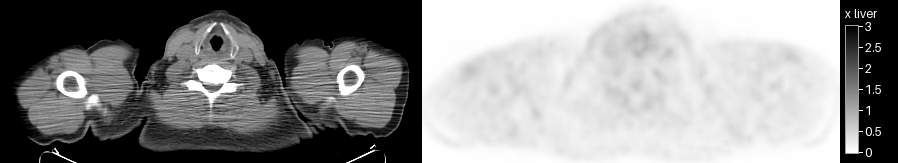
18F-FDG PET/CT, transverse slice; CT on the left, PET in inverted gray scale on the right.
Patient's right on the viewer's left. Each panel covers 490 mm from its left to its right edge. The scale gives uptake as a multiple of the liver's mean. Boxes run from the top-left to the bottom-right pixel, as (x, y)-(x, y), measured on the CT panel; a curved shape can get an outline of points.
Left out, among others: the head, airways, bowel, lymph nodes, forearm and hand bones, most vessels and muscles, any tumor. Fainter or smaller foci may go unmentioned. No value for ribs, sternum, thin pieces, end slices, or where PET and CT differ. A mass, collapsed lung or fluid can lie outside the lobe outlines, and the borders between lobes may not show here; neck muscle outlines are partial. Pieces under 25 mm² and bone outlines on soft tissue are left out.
The slice passes through the lower neck.
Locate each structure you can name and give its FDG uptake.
Left paraspinal muscles (part) (217, 97)-(239, 123): about 0.4 x liver. The right paraspinal muscles (part) are at (177, 94)-(204, 120), about 0.4 x liver. Left humerus (338, 65)-(363, 94): about 0.3 x liver. Right humerus, (57, 71)-(85, 97), about 0.4 x liver. Right scapula at (91, 98)-(96, 102). The cervical vertebrae (parts of two levels) are at (189, 65)-(235, 82) and (221, 77)-(228, 81) and outline (187, 81) (198, 82) (211, 94) (217, 92) (225, 84) (242, 85) (232, 91) (219, 92) (211, 100) (206, 92) (191, 89) (182, 84).